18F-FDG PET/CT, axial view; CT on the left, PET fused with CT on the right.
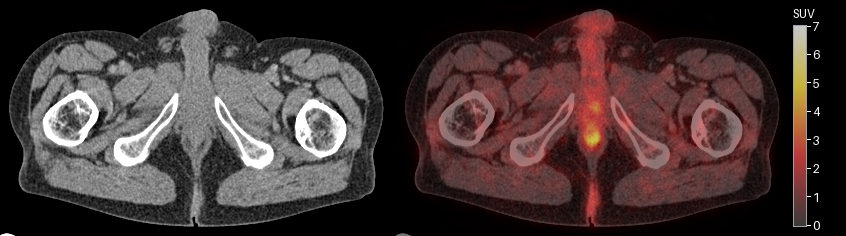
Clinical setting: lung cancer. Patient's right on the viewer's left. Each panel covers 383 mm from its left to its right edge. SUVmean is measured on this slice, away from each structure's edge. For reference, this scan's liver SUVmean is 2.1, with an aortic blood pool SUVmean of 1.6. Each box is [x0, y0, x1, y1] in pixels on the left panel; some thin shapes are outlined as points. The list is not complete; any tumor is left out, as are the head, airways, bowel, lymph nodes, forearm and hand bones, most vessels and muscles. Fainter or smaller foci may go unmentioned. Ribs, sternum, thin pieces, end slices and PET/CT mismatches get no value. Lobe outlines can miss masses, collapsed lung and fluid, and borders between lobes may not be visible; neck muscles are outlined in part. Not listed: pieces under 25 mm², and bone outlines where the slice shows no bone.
Pelvic level.
Structures:
- Left gluteus maximus: [220, 162, 346, 205]; mean SUV 0.8
- Right gluteus maximus: [41, 154, 172, 202]; mean SUV 0.7
- Left iliopsoas muscle: [289, 88, 308, 105]; mean SUV 0.9
- Right iliopsoas muscle: [83, 77, 108, 99]; mean SUV 1.1
- Left ischiopubic ramus and ischium: outline 213,97 222,100 231,118 247,136 272,149 268,164 258,168 243,161 240,148 218,116; mean SUV 1.0
- Right ischiopubic ramus and ischium: outline 175,94 176,111 149,142 145,158 136,164 121,164 113,151 116,140 145,131; mean SUV 0.9
- Left femur: [295, 99, 346, 157]; mean SUV 0.8
- Right femur: [42, 90, 97, 146]; mean SUV 0.7
There is also increased uptake at [190, 132, 202, 144] (SUV up to 5.4 here), outside the named organs.